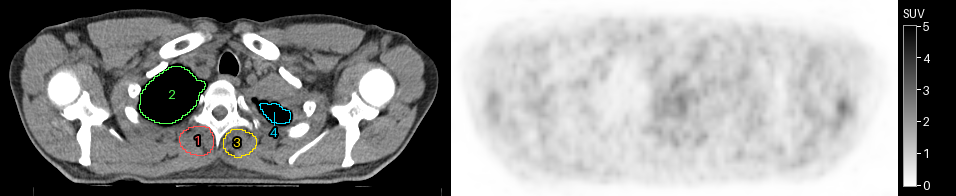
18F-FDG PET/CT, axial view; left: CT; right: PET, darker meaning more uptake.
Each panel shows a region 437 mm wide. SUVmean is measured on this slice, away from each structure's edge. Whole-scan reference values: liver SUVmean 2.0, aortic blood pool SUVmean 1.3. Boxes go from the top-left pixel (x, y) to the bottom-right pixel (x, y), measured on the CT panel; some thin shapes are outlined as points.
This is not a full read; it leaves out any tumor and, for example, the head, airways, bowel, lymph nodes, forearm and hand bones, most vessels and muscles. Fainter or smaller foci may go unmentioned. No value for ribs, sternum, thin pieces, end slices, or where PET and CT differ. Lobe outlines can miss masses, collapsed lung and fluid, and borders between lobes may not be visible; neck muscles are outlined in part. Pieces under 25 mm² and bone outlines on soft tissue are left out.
Lower neck and top of the chest.
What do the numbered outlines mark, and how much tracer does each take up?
1: right paraspinal muscles, mean SUV 0.8
2: upper lobe of the right lung, mean SUV 0.4, well below the liver
3: left paraspinal muscles, mean SUV 1.1
4: upper lobe of the left lung
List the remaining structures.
Left clavicle: (243, 33) to (280, 59); mean SUV 0.9
Right clavicle: (159, 33) to (205, 57); mean SUV 0.9
Left humerus: (357, 68) to (394, 107); mean SUV 0.9
Right humerus: (47, 70) to (82, 108); mean SUV 0.8
Left scapula: outline (354, 92) (379, 110) (375, 117) (358, 123) (359, 135) (351, 149) (353, 161) (343, 166) (345, 134) (330, 108) (347, 104) and (292, 142) to (315, 161); mean SUV 1.1
Right scapula: outline (83, 90) (93, 105) (108, 112) (101, 127) (91, 133) (90, 163) (87, 165) (79, 160) (81, 149) (77, 134) (81, 123) (65, 117) (60, 111); mean SUV 1.0
Vertebrae (parts of two levels): (209, 80) to (233, 90) and outline (208, 92) (217, 97) (233, 95) (237, 114) (251, 123) (251, 128) (232, 125) (220, 135) (217, 144) (214, 131) (207, 124) (192, 119) (203, 111) (204, 97); mean SUV 1.5
Right ribs: (146, 63) to (167, 77) and (129, 86) to (139, 97) and (126, 107) to (138, 122)
Left ribs: (279, 67) to (301, 86) and (238, 97) to (247, 109) and (303, 103) to (315, 115) and (254, 118) to (259, 125) and (290, 124) to (307, 135)